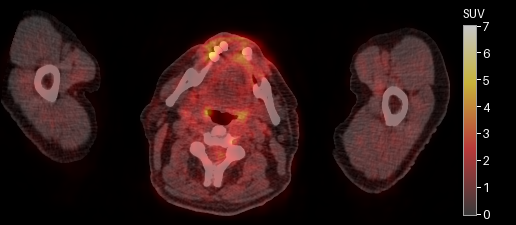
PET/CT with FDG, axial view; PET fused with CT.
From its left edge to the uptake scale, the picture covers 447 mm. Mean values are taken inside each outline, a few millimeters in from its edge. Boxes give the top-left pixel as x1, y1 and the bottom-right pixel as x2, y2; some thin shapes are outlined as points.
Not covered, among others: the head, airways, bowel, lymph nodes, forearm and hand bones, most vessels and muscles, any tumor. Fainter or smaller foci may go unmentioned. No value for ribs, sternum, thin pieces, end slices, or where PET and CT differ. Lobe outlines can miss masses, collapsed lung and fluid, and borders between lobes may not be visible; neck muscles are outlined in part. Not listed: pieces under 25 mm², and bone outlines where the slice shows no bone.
Level of the upper cervical spine.
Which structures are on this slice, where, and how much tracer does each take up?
Left humerus x1=382 y1=86 x2=407 y2=127: SUVmean 0.7. The right humerus is at x1=35 y1=64 x2=59 y2=102, SUVmean 0.9. Cervical vertebrae (parts of two levels) at x1=212 y1=126 x2=225 y2=135 and outline 204,133 210,134 211,138 218,142 222,142 230,134 233,137 230,145 240,146 243,155 238,158 234,153 228,153 228,145 208,144 204,141 and x1=191 y1=142 x2=203 y2=152 and outline 198,148 202,148 214,165 222,163 228,154 237,157 222,171 219,185 204,185 206,170 203,162 192,153.
There is a focus of increased uptake at the level of the upper neck, over 4 cm in front of the spine, near the midline (peak SUV 4.7 in this picture), at x1=204 y1=37 x2=250 y2=68. There is a focus of increased uptake at the level of the upper neck, near the midline, in front of the spine (peak SUV 4.3 in this picture), at x1=203 y1=106 x2=211 y2=117. Focal uptake at the level of the upper neck, left of the midline, in front of the spine, at x1=235 y1=111 x2=248 y2=122: peak SUV 3.9 in this picture.